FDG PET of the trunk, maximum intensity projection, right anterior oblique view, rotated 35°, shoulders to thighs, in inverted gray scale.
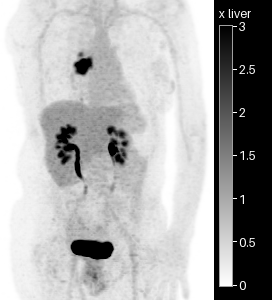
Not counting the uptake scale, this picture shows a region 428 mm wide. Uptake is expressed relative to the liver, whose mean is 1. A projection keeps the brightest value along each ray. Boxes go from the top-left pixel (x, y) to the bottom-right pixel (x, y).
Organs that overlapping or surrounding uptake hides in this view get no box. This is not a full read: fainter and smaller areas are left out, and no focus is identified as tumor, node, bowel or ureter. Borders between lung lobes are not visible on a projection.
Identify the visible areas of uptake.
| Structure | Location | Uptake |
|---|---|---|
| liver | (38, 97) to (131, 190) | projected value about 1.1 x the liver's mean |
| right kidney | (48, 118) to (83, 171) | peak above 3 times the liver's mean, the top of the scale |
| left kidney | (100, 117) to (134, 173) | peak above 3 times the liver's mean, the top of the scale |
| urinary bladder | (69, 239) to (115, 262) | peak above 3 times the liver's mean, the top of the scale |
There is a focus of increased uptake in the chest, right of the midline (peak above 3 times the liver's mean, the top of the scale), at (72, 55) to (94, 76).